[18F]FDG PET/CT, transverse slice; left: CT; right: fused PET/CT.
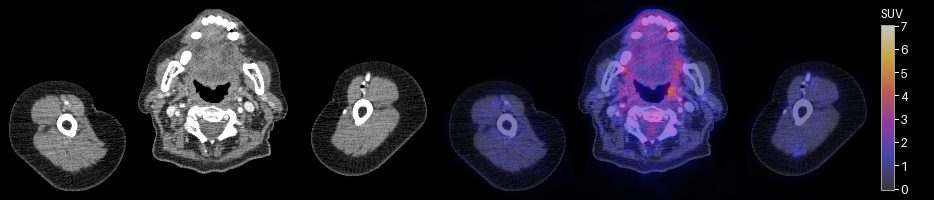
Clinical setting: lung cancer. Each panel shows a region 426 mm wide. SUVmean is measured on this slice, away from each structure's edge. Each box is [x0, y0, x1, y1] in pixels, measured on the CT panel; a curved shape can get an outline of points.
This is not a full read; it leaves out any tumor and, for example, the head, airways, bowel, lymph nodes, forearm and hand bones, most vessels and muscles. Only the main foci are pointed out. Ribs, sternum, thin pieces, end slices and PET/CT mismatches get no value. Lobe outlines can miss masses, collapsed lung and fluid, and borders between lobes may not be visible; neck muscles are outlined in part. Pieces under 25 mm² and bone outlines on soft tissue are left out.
Level of the upper cervical spine.
Structures:
Left humerus: [353, 98, 372, 125]; SUVmean 0.8
Right humerus: [57, 114, 76, 136]; SUVmean 0.8
Cervical vertebra: [187, 106, 238, 142]; SUVmean 2.7